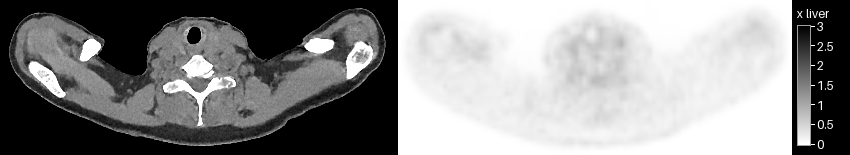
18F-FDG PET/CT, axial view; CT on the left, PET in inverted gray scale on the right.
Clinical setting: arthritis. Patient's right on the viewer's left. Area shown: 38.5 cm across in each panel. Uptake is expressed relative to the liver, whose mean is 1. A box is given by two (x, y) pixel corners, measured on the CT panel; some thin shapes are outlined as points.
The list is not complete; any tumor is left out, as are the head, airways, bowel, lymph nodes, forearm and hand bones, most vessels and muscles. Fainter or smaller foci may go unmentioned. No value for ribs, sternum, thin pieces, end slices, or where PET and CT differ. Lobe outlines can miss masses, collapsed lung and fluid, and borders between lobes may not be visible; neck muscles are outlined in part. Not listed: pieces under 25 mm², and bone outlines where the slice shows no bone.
The slice passes through the thoracic inlet.
| Structure | Location | Uptake |
|---|---|---|
| left thyroid lobe | (207, 36)-(215, 46) | - |
| right thyroid lobe | (175, 36)-(184, 52) | - |
| left deep back muscles | (206, 94)-(231, 121) | mean uptake 0.3 times the liver's |
| right deep back muscles | (167, 94)-(194, 119) | mean uptake 0.3 times the liver's |
| left clavicle | (302, 38)-(335, 52) | - |
| right clavicle | (76, 38)-(101, 60) | - |
| left scapula | (343, 28)-(370, 83) | mean uptake 0.2 times the liver's |
| right scapula | outline (33, 61) (37, 61) (54, 74) (66, 98) (56, 95) (39, 80) (33, 69) (35, 64) | mean uptake 0.2 times the liver's |
| vertebrae (parts of two levels) | (184, 56)-(210, 73) and outline (210, 71) (219, 79) (232, 77) (235, 84) (214, 90) (204, 99) (199, 127) (196, 124) (198, 104) (193, 97) (183, 90) (167, 93) (162, 87) (167, 82) (184, 81) (194, 93) (200, 94) (213, 78) (202, 76) and (184, 74)-(192, 78) | mean uptake 0.5 times the liver's |